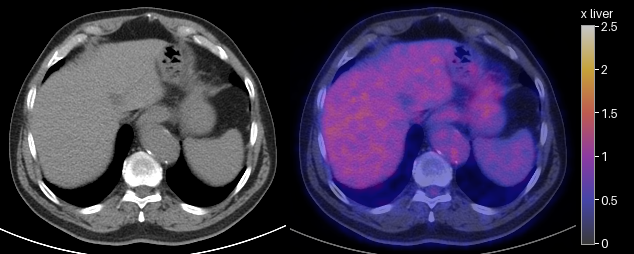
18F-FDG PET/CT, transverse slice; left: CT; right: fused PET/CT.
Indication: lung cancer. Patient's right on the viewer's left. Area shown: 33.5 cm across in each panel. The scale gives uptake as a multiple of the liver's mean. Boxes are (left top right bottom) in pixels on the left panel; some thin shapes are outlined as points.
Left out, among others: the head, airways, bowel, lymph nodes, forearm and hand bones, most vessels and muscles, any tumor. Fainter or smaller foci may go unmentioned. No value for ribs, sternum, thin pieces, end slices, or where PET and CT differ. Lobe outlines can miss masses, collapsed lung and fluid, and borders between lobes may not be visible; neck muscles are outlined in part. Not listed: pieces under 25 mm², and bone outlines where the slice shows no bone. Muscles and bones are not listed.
Level of the lung bases and upper abdomen.
Liver, (33 39 167 187), mean uptake on this slice 1.0 times the whole liver's mean. Left lower lobe, (167 157 244 206), mean uptake 0.3 times the liver's. Right lower lobe, outline 125,126 129,126 131,130 129,146 121,163 119,178 105,197 88,206 77,206 58,197 48,187 47,182 59,189 79,189 105,175 115,161 118,135, mean uptake 0.4 times the liver's. Right middle lobe at (48 61 61 73). Left upper lobe at (231 75 243 87). Spleen (184 129 243 184): mean uptake 0.7 times the liver's. The stomach is at (179 89 215 134) and (157 44 192 83), mean uptake 0.7 times the liver's. The aorta is at (141 126 179 162), mean uptake 0.8 times the liver's. The inferior vena cava is at (118 115 124 119).